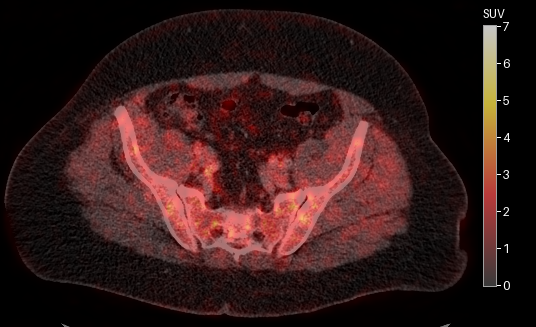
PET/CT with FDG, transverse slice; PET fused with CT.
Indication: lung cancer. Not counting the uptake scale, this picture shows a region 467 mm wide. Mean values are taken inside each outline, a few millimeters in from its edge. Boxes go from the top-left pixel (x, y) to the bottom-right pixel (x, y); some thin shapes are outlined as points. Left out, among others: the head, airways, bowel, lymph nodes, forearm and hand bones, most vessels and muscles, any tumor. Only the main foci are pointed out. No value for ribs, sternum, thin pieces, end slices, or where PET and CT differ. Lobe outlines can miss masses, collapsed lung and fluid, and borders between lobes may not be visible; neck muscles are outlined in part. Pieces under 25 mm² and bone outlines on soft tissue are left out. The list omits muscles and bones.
Pelvic level.
| Structure | Location | Uptake |
|---|---|---|
| left iliac artery | (283, 159) to (291, 167) | - |
| right iliac artery | (194, 143) to (202, 153) | - |
| left iliac vein | (269, 163) to (288, 179) | mean SUV 1.7 |
| right iliac vein | (197, 148) to (213, 165) | mean SUV 1.9 |